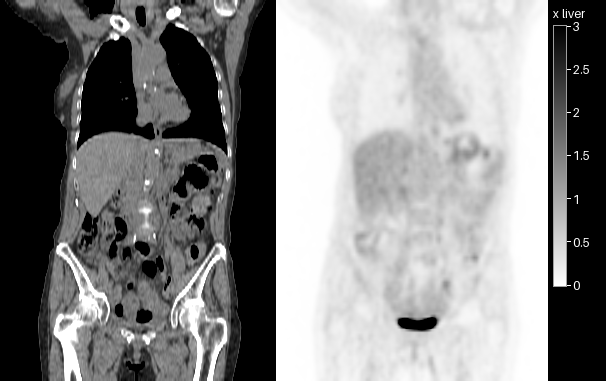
18F-FDG PET/CT, coronal reformat; CT on the left, PET in inverted gray scale on the right.
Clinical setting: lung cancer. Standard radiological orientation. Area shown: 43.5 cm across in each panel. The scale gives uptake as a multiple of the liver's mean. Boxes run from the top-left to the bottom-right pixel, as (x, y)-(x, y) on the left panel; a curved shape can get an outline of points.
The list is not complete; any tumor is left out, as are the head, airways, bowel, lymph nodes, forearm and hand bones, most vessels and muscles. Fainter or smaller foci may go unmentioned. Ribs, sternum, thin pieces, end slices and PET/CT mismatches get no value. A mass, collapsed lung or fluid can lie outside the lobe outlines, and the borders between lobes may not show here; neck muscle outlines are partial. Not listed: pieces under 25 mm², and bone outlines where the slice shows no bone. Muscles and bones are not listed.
The plane lies in the middle of the trunk.
The bladder is at (121, 319)-(156, 330), peak above the display maximum of 3 x liver. Liver, (77, 131)-(147, 214), here 1.0 times the whole liver's mean. Lower lobe of the left lung (163, 103)-(226, 152): about 0.3 x liver. Lower lobe of the right lung, (77, 109)-(153, 146), about 0.2 x liver. Middle lobe of the right lung, (82, 84)-(135, 111), about 0.3 x liver. Upper lobe of the left lung, (160, 25)-(218, 108), about 0.2 x liver. Upper lobe of the right lung, (83, 37)-(131, 93), about 0.2 x liver. The pancreas is at (166, 162)-(178, 180), about 0.7 x liver. The stomach with its contents is at (165, 137)-(201, 161), about 0.9 x liver. Left lobe of the thyroid: (146, 0)-(152, 21). Right lobe of the thyroid: (129, 0)-(134, 18). Heart muscle: outline (178, 97) (185, 100) (186, 105) (190, 109) (190, 115) (183, 124) (170, 124) (169, 121) (164, 121) (164, 116) (167, 119) (180, 119) (184, 115) (184, 109). Left atrium, (152, 94)-(175, 115), about 0.7 x liver. The right atrium is at (136, 94)-(153, 118), about 0.6 x liver. Left ventricle (167, 100)-(183, 118): about 0.7 x liver. The aorta is at (140, 47)-(165, 77) and (144, 147)-(159, 193) and (149, 87)-(153, 93), about 0.7 x liver. The left iliac artery is at (151, 234)-(157, 243). The left external iliac artery is at (170, 281)-(173, 286). Right iliac artery: (122, 234)-(135, 249). Right external iliac artery: (108, 281)-(112, 286). The left iliac vein is at (140, 231)-(152, 243). The left external iliac vein is at (170, 287)-(174, 296). The right external iliac vein is at (107, 287)-(111, 293). Right iliac vein: (133, 231)-(136, 233). The IVC is at (126, 153)-(142, 199) and (136, 116)-(146, 127), about 0.8 x liver. Pulmonary artery, (154, 66)-(169, 80), about 0.7 x liver.